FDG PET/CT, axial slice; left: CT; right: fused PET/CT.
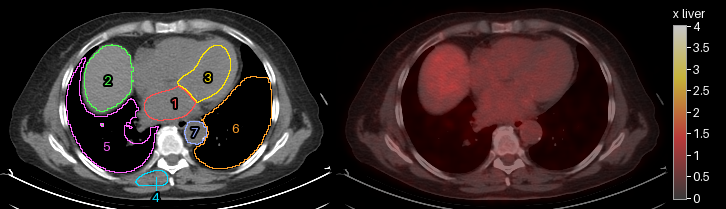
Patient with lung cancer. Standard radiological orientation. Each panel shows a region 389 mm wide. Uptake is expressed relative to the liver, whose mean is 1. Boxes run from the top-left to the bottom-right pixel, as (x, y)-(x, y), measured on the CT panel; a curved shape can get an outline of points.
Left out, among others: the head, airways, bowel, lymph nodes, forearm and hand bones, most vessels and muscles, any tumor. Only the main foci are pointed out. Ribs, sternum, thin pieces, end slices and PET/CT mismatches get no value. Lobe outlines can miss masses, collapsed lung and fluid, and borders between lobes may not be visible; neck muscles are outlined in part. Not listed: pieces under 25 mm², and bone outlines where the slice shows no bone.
Level of the lung bases and upper abdomen.
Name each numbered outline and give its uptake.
1: left atrium, mean uptake 0.8 times the liver's
2: liver, mean uptake on this slice 1.1 times the whole liver's mean
3: left ventricle, mean uptake 0.7 times the liver's
4: right deep back muscles, mean uptake 0.4 times the liver's
5: right lower lobe, mean uptake 0.3 times the liver's
6: left lower lobe, mean uptake 0.3 times the liver's
7: aorta, mean uptake 0.7 times the liver's
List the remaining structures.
Right middle lobe: (85, 46)-(95, 57)
Left upper lobe: (242, 45)-(267, 79)
Myocardium: outline (213, 39) (222, 39) (233, 47) (237, 71) (230, 90) (221, 100) (201, 106) (198, 103) (216, 94) (229, 76) (231, 58) (227, 49) (221, 44) (213, 44) (201, 54) (192, 69) (176, 81) (174, 75) (200, 46)
Right atrium: (133, 53)-(171, 93); mean uptake 0.8 times the liver's
Right ventricle: (150, 37)-(207, 75); mean uptake 0.7 times the liver's
Left deep back muscles: (176, 170)-(208, 184); mean uptake 0.3 times the liver's
Left scapula: (264, 133)-(287, 159)
Right scapula: (49, 136)-(75, 162)
Sternum: (155, 23)-(177, 32)
Vertebrae (parts of two levels): (158, 131)-(184, 155) and (158, 162)-(187, 172) and (170, 178)-(172, 184)
Right ribs: (80, 33)-(106, 53) and (62, 69)-(71, 89) and (60, 105)-(67, 127) and (146, 151)-(158, 168) and (78, 153)-(116, 179)
Left ribs: (230, 30)-(252, 45) and (264, 63)-(274, 83) and (272, 100)-(278, 122) and (232, 145)-(265, 173) and (182, 150)-(194, 164)